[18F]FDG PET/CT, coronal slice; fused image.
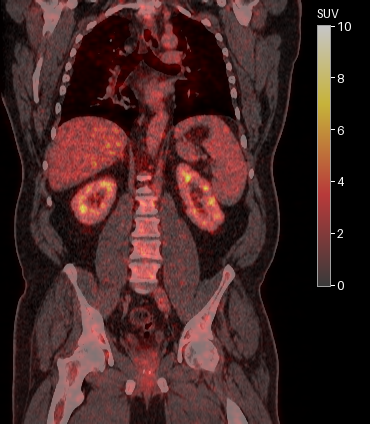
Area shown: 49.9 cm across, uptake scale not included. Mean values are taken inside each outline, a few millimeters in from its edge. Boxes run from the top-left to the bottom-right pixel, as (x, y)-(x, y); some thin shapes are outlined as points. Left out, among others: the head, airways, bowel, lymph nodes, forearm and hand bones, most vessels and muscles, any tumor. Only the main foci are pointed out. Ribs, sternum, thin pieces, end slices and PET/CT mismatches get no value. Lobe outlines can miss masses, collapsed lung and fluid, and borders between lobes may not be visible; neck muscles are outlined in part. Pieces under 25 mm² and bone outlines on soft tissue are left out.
The plane lies in the back part of the trunk.
| Structure | Location | Uptake |
|---|---|---|
| right adrenal gland | (118, 154)-(121, 160) | - |
| left kidney | (176, 163)-(223, 230) | SUVmean 3.5 |
| right kidney | (71, 178)-(115, 222) | SUVmean 3.7 |
| liver | (49, 116)-(126, 190) | SUVmean 2.8 |
| left lower lobe | (173, 81)-(234, 123) | SUVmean 0.6 |
| right lower lobe | (59, 77)-(137, 134) and (124, 101)-(128, 104) | SUVmean 0.6 |
| left upper lobe | (172, 15)-(229, 98) | SUVmean 0.7 |
| right upper lobe | (71, 17)-(128, 82) | SUVmean 0.8 |
| spleen | (174, 116)-(246, 205) | SUVmean 2.3 |
| left atrium | (146, 88)-(158, 100) | - |
| aorta | (146, 111)-(168, 155) and (161, 34)-(177, 48) | SUVmean 2.3 |
| left iliac vein | (154, 285)-(170, 310) | SUVmean 2.0 |
| portal and splenic vein | (202, 156)-(205, 158) | - |
| pulmonary artery | (163, 53)-(180, 65) | SUVmean 2.1 |
| left gluteus medius | (228, 280)-(256, 342) | SUVmean 0.6 |
| right gluteus medius | (35, 274)-(70, 361) | SUVmean 0.6 |
| left gluteus minimus | (214, 296)-(231, 348) | SUVmean 0.9 |
| right gluteus minimus | outline (73, 296) (76, 298) (81, 310) (81, 331) (72, 346) (60, 354) (59, 351) (68, 339) (72, 325) (70, 302) | SUVmean 0.7 |
| left iliopsoas | (160, 193)-(221, 318) and (218, 379)-(220, 384) | SUVmean 0.9 |
| right iliopsoas | (77, 193)-(131, 312) | SUVmean 0.9 |
| left ilium and acetabulum | outline (226, 265) (231, 266) (234, 277) (219, 296) (215, 306) (215, 312) (210, 323) (212, 339) (195, 340) (185, 350) (184, 348) (182, 349) (181, 361) (178, 361) (177, 353) (183, 328) (216, 292) (223, 268) | SUVmean 1.8 |
| left inferior pubic (ischiopubic) ramus | (157, 377)-(167, 391) | SUVmean 1.5 |
| right ilium and acetabulum | outline (68, 263) (71, 263) (76, 270) (76, 279) (79, 281) (82, 292) (101, 315) (104, 335) (111, 351) (111, 365) (108, 365) (107, 356) (101, 354) (97, 348) (80, 346) (77, 342) (82, 335) (82, 308) (80, 307) (76, 289) (63, 269) | SUVmean 1.7 |
| right inferior pubic (ischiopubic) ramus | (124, 379)-(134, 393) | - |
| sacrum | (134, 287)-(150, 294) | - |
| left clavicle | (203, 0)-(207, 1) | - |
| right clavicle | (90, 0)-(95, 1) | - |
| left femur | (185, 340)-(218, 370) and (226, 398)-(246, 423) | SUVmean 1.1 |
| right femur | (47, 343)-(103, 423) | SUVmean 1.3 |
| left humerus | (235, 0)-(257, 10) | SUVmean 0.8 |
| right humerus | (35, 0)-(57, 12) | SUVmean 0.8 |
| left scapula | (232, 2)-(250, 25) and (216, 0)-(224, 7) | SUVmean 1.4 |
| right scapula | outline (59, 0) (63, 4) (68, 0) (76, 0) (76, 5) (73, 8) (63, 7) (51, 33) (44, 33) (43, 35) (43, 13) (54, 9) and (32, 56)-(41, 102) | SUVmean 1.3 |
| vertebrae (parts of six levels) | (136, 0)-(154, 14) and (136, 176)-(145, 181) and (136, 184)-(151, 192) and (135, 195)-(156, 213) and (131, 218)-(158, 235) and (129, 240)-(160, 258) and (129, 263)-(159, 280) | SUVmean 2.9 |
| right ribs | (106, 4)-(123, 14) and (130, 4)-(135, 8) and (87, 23)-(95, 29) and (76, 34)-(81, 42) and (70, 49)-(75, 55) and (65, 62)-(70, 70) and (63, 75)-(68, 82) and (60, 86)-(64, 95) and (56, 103)-(60, 113) and (51, 128)-(54, 138) and (43, 161)-(46, 170) and (47, 197)-(50, 203) | - |
| left ribs | (178, 8)-(189, 16) and (202, 19)-(209, 25) and (216, 34)-(221, 40) and (222, 49)-(227, 55) and (226, 62)-(231, 68) and (229, 77)-(234, 83) and (230, 88)-(235, 97) and (235, 107)-(238, 119) and (241, 135)-(246, 147) and (249, 169)-(252, 177) | - |
On PET there is increased uptake at (180, 169)-(192, 183), (207, 197)-(215, 205) and (213, 210)-(220, 219), in or next to the left kidney (brightest of these: peak SUV 8.1 in this picture). Increased uptake in or close to the right kidney lies at (77, 195)-(98, 215), (85, 186)-(91, 192) and (99, 180)-(113, 196); highest among them: peak SUV 7.4 in this picture.